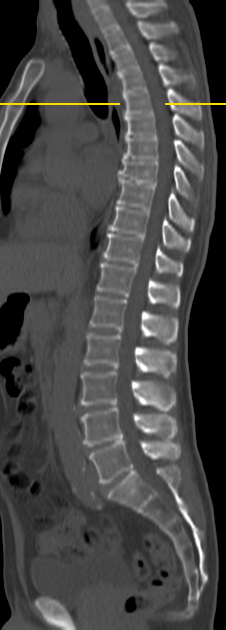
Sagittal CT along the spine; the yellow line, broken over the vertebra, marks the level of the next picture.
The slice is at T5.
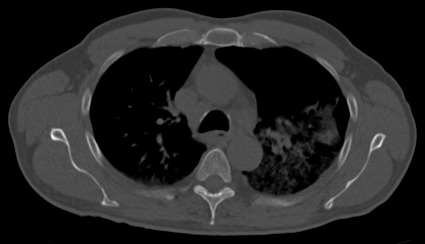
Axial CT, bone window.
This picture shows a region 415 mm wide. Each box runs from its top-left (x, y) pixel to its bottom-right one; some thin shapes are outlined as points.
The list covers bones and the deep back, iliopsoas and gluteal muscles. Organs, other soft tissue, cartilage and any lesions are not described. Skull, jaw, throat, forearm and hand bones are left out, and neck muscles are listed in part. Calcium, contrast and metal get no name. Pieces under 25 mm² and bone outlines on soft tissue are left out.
Structures:
- T5 vertebra: (197, 149) to (230, 182) and outline (196, 186) (203, 187) (210, 194) (229, 187) (233, 194) (216, 204) (213, 217) (211, 217) (210, 204) (194, 191)
- Left 3rd rib: (318, 58) to (338, 80)
- Left 4th rib: (347, 95) to (357, 120)
- Left 5th rib: (338, 135) to (350, 169)
- Left 6th rib: (254, 198) to (293, 205)
- Right 2nd rib: (153, 38) to (161, 45)
- Right 3rd rib: (100, 50) to (123, 73)
- Right 4th rib: (82, 90) to (90, 114)
- Right 5th rib: (87, 132) to (103, 165)
- Sternum: (200, 27) to (242, 45)
- Left scapula: outline (377, 133) (385, 136) (382, 144) (371, 152) (364, 169) (357, 178) (334, 199) (330, 207) (325, 207) (328, 200) (360, 171) (366, 161) (371, 140)
- Right scapula: outline (53, 128) (60, 128) (64, 132) (75, 164) (89, 173) (107, 197) (117, 205) (101, 203) (100, 188) (89, 175) (73, 166) (66, 145) (51, 138) (50, 131)
- Left deep back muscles: (219, 200) to (255, 220)
- Right deep back muscles: (173, 195) to (207, 217)